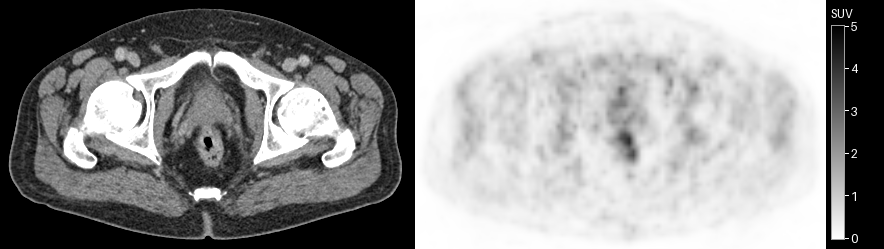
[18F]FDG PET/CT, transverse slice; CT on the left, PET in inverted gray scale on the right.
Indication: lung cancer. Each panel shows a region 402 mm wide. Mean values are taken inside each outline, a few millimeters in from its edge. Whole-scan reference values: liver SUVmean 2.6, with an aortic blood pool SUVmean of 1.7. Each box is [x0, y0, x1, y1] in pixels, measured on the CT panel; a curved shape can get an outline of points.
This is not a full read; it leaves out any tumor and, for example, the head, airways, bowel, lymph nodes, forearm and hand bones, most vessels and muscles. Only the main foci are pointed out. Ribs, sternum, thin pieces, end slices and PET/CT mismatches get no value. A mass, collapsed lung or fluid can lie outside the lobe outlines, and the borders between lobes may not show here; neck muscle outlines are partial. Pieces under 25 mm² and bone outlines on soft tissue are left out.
The slice passes through the pelvis.
On this slice:
- Urinary bladder: [193, 73, 220, 94]; peak SUV 3.1 in this picture
- Left femoral artery: [299, 55, 309, 66]
- Right femoral artery: [116, 49, 124, 60]
- Left femoral vein: [282, 58, 297, 71]
- Right femoral vein: [125, 52, 140, 65]
- Left gluteus maximus: [230, 158, 377, 214]; SUVmean 0.6
- Right gluteus maximus: [41, 158, 181, 216]; SUVmean 0.6
- Right gluteus medius: [42, 117, 63, 151]; SUVmean 1.4
- Left iliopsoas: [307, 66, 335, 100]; SUVmean 0.7
- Right iliopsoas: [84, 60, 113, 79]; SUVmean 0.8
- Left hip bone: outline 220,51 233,52 266,76 293,83 293,87 274,102 273,121 292,134 305,138 305,144 254,164 265,133 266,95 243,82 228,65 215,64 215,54; SUVmean 1.4
- Right hip bone: outline 195,51 207,52 210,58 192,65 173,84 153,94 151,139 159,161 154,162 138,151 111,141 106,136 109,132 138,125 145,116 145,97 141,90 126,82 126,77 162,71; SUVmean 1.2
- Sacrum: [192, 188, 221, 199]
- Left femur: [278, 87, 355, 166]; SUVmean 0.7
- Right femur: [63, 80, 141, 167]; SUVmean 0.7